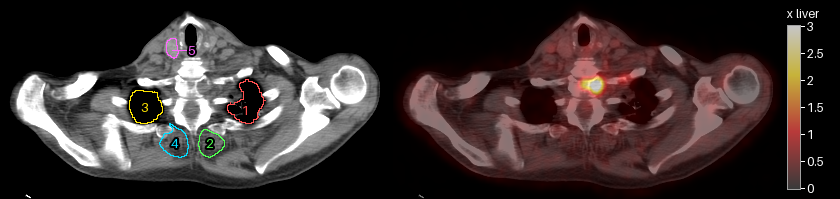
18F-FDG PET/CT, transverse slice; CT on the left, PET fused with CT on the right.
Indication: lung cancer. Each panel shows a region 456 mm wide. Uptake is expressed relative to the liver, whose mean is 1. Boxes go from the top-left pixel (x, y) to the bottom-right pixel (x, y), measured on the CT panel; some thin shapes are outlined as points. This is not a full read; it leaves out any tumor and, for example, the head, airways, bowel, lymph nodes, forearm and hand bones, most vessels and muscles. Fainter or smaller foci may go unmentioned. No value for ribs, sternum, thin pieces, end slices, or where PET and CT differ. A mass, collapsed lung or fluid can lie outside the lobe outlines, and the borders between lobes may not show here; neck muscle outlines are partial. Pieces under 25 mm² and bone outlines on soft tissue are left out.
Lower neck and top of the chest.
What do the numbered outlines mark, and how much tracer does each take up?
1: left upper lobe
2: left deep back muscles, mean uptake 0.3 times the liver's
3: right upper lobe
4: right deep back muscles, mean uptake 0.3 times the liver's
5: right thyroid lobe
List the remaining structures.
Left thyroid lobe: (208, 36) to (215, 48)
Left clavicle: (269, 47) to (288, 64)
Right clavicle: (57, 75) to (94, 98)
Left humerus: (330, 65) to (365, 103); mean uptake 0.1 times the liver's
Left scapula: outline (309, 77) (316, 77) (321, 88) (328, 88) (339, 106) (325, 109) (323, 112) (329, 121) (324, 127) (291, 151) (280, 155) (260, 172) (259, 166) (289, 147) (300, 134) (301, 117) (305, 109) (300, 99) (303, 85); mean uptake 0.4 times the liver's
Right scapula: outline (31, 77) (37, 77) (43, 85) (42, 106) (47, 115) (67, 138) (91, 152) (97, 164) (80, 162) (51, 133) (25, 118) (18, 99) (25, 82) and (104, 124) to (125, 165); mean uptake 0.3 times the liver's
Vertebrae (parts of four levels): (178, 61) to (205, 77) and (175, 77) to (205, 96) and (172, 98) to (214, 130) and (209, 124) to (224, 134) and (157, 126) to (172, 137); mean uptake 0.6 times the liver's
Right ribs: (137, 77) to (173, 86) and (112, 97) to (126, 106) and (164, 98) to (173, 104) and (125, 123) to (159, 132)
Left ribs: (232, 67) to (251, 78) and (211, 78) to (223, 83) and (262, 89) to (277, 100) and (211, 98) to (225, 104) and (256, 108) to (279, 127) and (223, 120) to (241, 129)
A focus of increased uptake lies in the lower neck or upper chest, near the midline, next to the spine, at (189, 76) to (211, 94); peak above 3 times the liver's mean, the top of the scale. At the edge of a vertebra, degenerative change or muscle can take up FDG; infection, inflammation or a tumor can look the same.